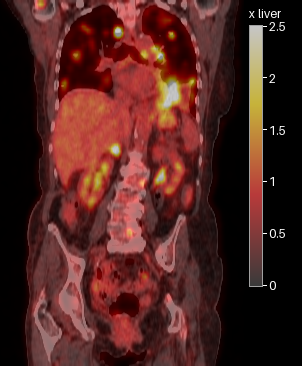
PET/CT with FDG, coronal reformat; fused image.
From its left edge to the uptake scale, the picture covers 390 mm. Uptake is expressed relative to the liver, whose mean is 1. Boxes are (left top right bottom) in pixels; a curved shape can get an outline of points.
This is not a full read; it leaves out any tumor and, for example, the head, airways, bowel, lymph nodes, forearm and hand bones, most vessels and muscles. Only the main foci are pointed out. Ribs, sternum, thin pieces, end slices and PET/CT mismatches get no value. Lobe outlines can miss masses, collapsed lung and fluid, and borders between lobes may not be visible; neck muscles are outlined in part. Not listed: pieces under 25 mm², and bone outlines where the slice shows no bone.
The plane lies in the middle of the trunk.
Structures:
- Right adrenal gland: (110 150 113 152)
- Left kidney: (152 144 185 193); mean uptake 1.0 times the liver's
- Right kidney: (78 156 113 202); mean uptake 1.2 times the liver's
- Liver: (53 91 132 184); mean uptake on this slice 1.0 times the whole liver's mean
- Right lower lobe: (58 72 110 99)
- Right middle lobe: (59 66 105 80); mean uptake 0.4 times the liver's
- Left upper lobe: (143 6 196 115); mean uptake 0.4 times the liver's outside the foci
- Right upper lobe: (60 6 122 68); mean uptake 0.4 times the liver's
- Pancreas: (167 138 177 146)
- Spleen: (180 113 198 149); mean uptake 0.7 times the liver's
- Stomach: (154 109 176 127); mean uptake 1.4 times the liver's; within 1 cm of its outline or inside it: peak over 2.5 x liver, where the scale ends
- Left atrium: (117 69 150 96); mean uptake 0.8 times the liver's
- Aorta: (134 109 151 149) and (137 38 151 49); mean uptake 0.8 times the liver's
- Right iliac artery: (97 257 104 265)
- Right iliac vein: (97 247 104 256)
- Inferior vena cava: (114 94 127 112) and (111 135 123 149); mean uptake 0.7 times the liver's
- Pulmonary artery: (146 50 156 58) and (106 63 118 68)
- Left gluteus maximus: (185 260 201 343); mean uptake 0.2 times the liver's
- Left gluteus medius: (176 225 189 274); mean uptake 0.3 times the liver's
- Right gluteus medius: (34 231 58 296); mean uptake 0.3 times the liver's
- Right gluteus minimus: outline 62,257 66,260 67,271 65,281 55,299 50,299 51,294 56,290 57,285 59,285 61,281
- Left psoas: (144 194 156 227); mean uptake 0.3 times the liver's
- Left iliacus: (165 235 168 237)
- Right psoas: outline 110,188 113,188 113,193 106,206 107,218 105,227 95,243 90,243 89,231 94,224 101,200 106,196; mean uptake 0.3 times the liver's
- Right iliopsoas: (67 244 85 256)
- Left ilium: outline 179,216 185,216 185,218 176,235 174,265 171,271 166,271 160,262 160,250 162,244 168,241 173,234; mean uptake 0.5 times the liver's
- Left ischium: (165 294 185 334); mean uptake 0.5 times the liver's
- Right ilium, acetabulum and ischium: outline 51,222 58,228 58,234 68,252 72,253 73,257 79,257 80,260 83,260 84,265 79,287 83,303 83,318 86,327 91,328 91,331 94,332 92,340 84,340 82,332 75,327 73,319 68,312 65,312 63,303 60,302 59,294 66,284 69,266 62,247 54,235 51,234 51,231 48,230 48,225; mean uptake 0.5 times the liver's
- Sacrum: (108 241 143 252) and (155 247 159 259); mean uptake 0.5 times the liver's
- Left clavicle: (168 0 174 2)
- Right clavicle: (77 0 83 5)
- Right femur: (34 297 61 362) and (59 300 63 306); mean uptake 0.3 times the liver's
- Left humerus: (194 0 217 15); mean uptake 0.2 times the liver's
- Right humerus: (33 0 55 21); mean uptake 0.5 times the liver's
- Left scapula: (182 0 186 8) and (200 16 203 18)
- Right scapula: (62 3 66 8)
- Vertebrae (parts of 7 levels): (117 0 136 15) and (122 13 135 24) and (128 153 146 171) and (121 172 146 193) and (114 188 140 209) and (108 206 137 224) and (110 225 142 243); mean uptake 0.8 times the liver's
- Right ribs: (108 0 116 12) and (81 9 91 15) and (65 28 69 33) and (59 41 62 46) and (56 50 60 58) and (56 66 58 71) and (54 81 57 90) and (56 100 58 108) and (51 122 53 130) and (49 144 51 149) and (54 169 56 177)
- Left ribs: (136 0 146 5) and (157 0 168 8) and (137 9 139 15) and (181 19 186 24) and (191 34 194 40) and (195 47 198 55) and (196 63 199 71) and (197 81 201 87) and (195 97 198 105) and (196 113 198 121) and (200 135 202 143) and (199 156 201 165) and (197 178 198 184)
On PET there is increased uptake at (157 172 163 180), in or next to the left kidney (peak over 2.5 x liver, where the scale ends). On PET there is increased uptake at (97 178 98 184), in or next to the right kidney (peak uptake 2.1 times the liver's mean).
Focal uptake in the right lung field, in or next to the right upper lobe, at (114 25 123 37): peak over 2.5 x liver, where the scale ends. A focus of increased uptake lies in the chest, left of the midline, next to the left upper lobe, at (158 72 181 102); peak over 2.5 x liver, where the scale ends. A focus of increased uptake lies in the chest, left of the midline, next to the left upper lobe and the pulmonary artery, at (151 47 164 62); peak over 2.5 x liver, where the scale ends. There is a focus of increased uptake at the edge of the left upper lobe (peak uptake 2.1 times the liver's mean), at (169 31 174 37). A focus of increased uptake lies at the edge of the left upper lobe, at (188 78 195 87); peak uptake 2.0 times the liver's mean. Focal uptake in the right lung field, in or next to the right upper lobe, at (74 53 78 58): peak uptake 1.5 times the liver's mean.
There is also increased uptake at (111 144 118 152) (peak over 2.5 x liver, where the scale ends).